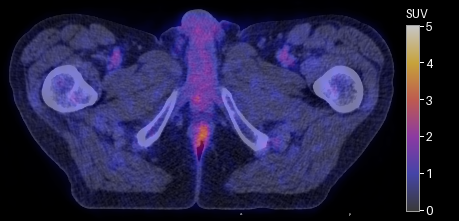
18F-FDG PET/CT, axial view; fused image.
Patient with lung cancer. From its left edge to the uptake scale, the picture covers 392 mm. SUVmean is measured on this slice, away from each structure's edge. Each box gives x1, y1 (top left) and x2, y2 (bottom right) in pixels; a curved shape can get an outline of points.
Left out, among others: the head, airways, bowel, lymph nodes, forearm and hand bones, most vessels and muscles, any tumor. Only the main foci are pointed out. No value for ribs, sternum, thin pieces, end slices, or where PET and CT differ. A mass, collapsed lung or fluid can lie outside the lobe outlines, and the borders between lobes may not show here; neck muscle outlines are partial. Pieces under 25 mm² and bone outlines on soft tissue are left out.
Pelvis.
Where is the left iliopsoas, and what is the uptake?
At x1=303 y1=58 x2=322 y2=76; SUVmean 0.9.
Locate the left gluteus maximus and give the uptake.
At x1=230 y1=118 x2=353 y2=193; SUVmean 0.5.
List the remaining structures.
Left inferior pubic (ischiopubic) ramus and ischium: outline 220,87 228,90 242,116 266,135 268,139 262,150 255,151 241,139 221,99; SUVmean 0.9
Right gluteus maximus: x1=61 y1=124 x2=166 y2=190; SUVmean 0.6
Right inferior pubic (ischiopubic) ramus and ischium: outline 174,90 177,90 176,100 159,136 149,145 141,146 137,140 138,132 160,113; SUVmean 1.0
Right iliopsoas: x1=84 y1=67 x2=92 y2=76
Left femur: x1=313 y1=65 x2=363 y2=112; SUVmean 0.8
Right femur: x1=42 y1=65 x2=96 y2=113; SUVmean 0.9